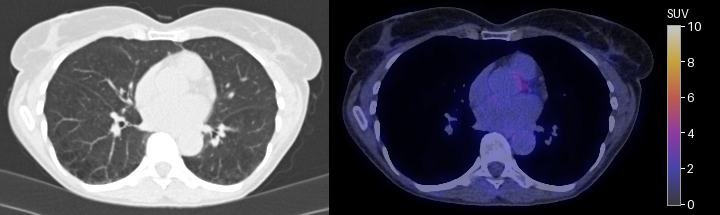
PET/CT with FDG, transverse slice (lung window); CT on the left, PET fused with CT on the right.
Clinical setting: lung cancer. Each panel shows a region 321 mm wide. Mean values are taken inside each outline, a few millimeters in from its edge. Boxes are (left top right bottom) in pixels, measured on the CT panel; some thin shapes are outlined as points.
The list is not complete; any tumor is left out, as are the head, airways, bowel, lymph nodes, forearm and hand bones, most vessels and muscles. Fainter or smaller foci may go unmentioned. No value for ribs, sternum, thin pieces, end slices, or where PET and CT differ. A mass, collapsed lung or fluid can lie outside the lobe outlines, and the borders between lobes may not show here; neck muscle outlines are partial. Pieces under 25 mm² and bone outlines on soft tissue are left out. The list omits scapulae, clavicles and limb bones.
Chest.
Outlined structures:
- Left lower lobe: (182 108 276 184); SUVmean 0.4
- Right lower lobe: (43 77 150 183); SUVmean 0.3
- Right middle lobe: (53 51 150 112); SUVmean 0.3
- Left upper lobe: (180 36 276 120); SUVmean 0.3
- Right upper lobe: (71 36 179 66); SUVmean 0.5
- Left atrium: (144 96 204 129); SUVmean 1.8
- Right atrium: (136 68 153 101); SUVmean 1.7
- Right ventricle: (176 53 203 78); SUVmean 1.8
- Aorta: (156 70 184 95) and (179 130 203 155); SUVmean 1.9
- Left deep back muscles: (168 182 204 200); SUVmean 1.1
- Right deep back muscles: (130 181 159 198); SUVmean 1.2
- Sternum: (148 31 178 39)
- Vertebrae (parts of two levels): outline 158,133 173,139 177,169 193,181 194,188 182,178 169,175 172,164 165,160 154,162 156,175 143,175 132,184 148,169 149,138 and (154 179 170 188)
- Right ribs: (53 54 66 69) and (40 82 46 93) and (37 102 42 113) and (42 121 46 141) and (50 147 66 175) and outline 145,158 146,166 130,185 124,184 112,189 98,190 90,190 83,186 83,184 106,185 121,181 134,172
- Left ribs: (250 51 264 64) and (274 82 280 92) and (277 97 283 109) and (276 116 280 130) and (256 144 270 170) and outline 180,160 187,170 201,181 225,187 239,184 239,186 232,190 217,190 196,185 179,167